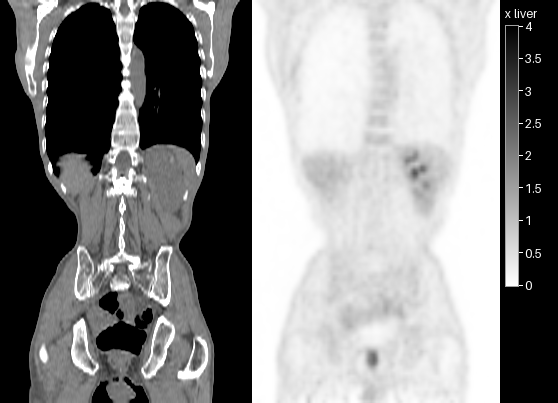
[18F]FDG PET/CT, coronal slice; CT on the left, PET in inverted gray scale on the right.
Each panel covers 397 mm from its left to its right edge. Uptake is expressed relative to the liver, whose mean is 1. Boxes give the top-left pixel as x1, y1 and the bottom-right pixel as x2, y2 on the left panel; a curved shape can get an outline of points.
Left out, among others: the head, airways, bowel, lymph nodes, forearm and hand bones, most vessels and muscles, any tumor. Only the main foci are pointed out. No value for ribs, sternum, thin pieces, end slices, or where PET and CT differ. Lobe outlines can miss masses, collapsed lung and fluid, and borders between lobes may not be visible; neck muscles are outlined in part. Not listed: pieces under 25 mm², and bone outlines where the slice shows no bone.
The plane lies in the back part of the trunk.
| Structure | Location | Uptake |
|---|---|---|
| left kidney | x1=147 y1=153 x2=165 y2=171 | - |
| liver | x1=59 y1=156 x2=90 y2=193 | mean uptake on this slice 1.0 times the whole liver's mean |
| left lower lobe | x1=139 y1=31 x2=201 y2=158 | mean uptake 0.2 times the liver's |
| right lower lobe | x1=45 y1=59 x2=121 y2=171 | mean uptake 0.2 times the liver's |
| left upper lobe | x1=134 y1=3 x2=196 y2=46 | mean uptake 0.2 times the liver's |
| right upper lobe | x1=47 y1=3 x2=119 y2=93 | mean uptake 0.1 times the liver's |
| spleen | x1=167 y1=147 x2=193 y2=180 | mean uptake 0.8 times the liver's |
| aorta | x1=130 y1=47 x2=146 y2=108 | mean uptake 0.7 times the liver's |
| left deep back muscles | x1=126 y1=187 x2=163 y2=252 | mean uptake 0.3 times the liver's |
| right deep back muscles | x1=81 y1=187 x2=117 y2=258 | mean uptake 0.4 times the liver's |
| left gluteus maximus | x1=200 y1=319 x2=204 y2=333 | - |
| right gluteus maximus | x1=39 y1=287 x2=58 y2=340 and x1=46 y1=375 x2=55 y2=393 | mean uptake 0.4 times the liver's |
| left gluteus medius | x1=171 y1=256 x2=202 y2=333 | mean uptake 0.3 times the liver's |
| right gluteus medius | x1=62 y1=253 x2=76 y2=315 | mean uptake 0.4 times the liver's |
| left ilium, acetabulum and ischium | x1=142 y1=316 x2=174 y2=377 | mean uptake 0.6 times the liver's |
| left ilium | x1=150 y1=247 x2=171 y2=305 | mean uptake 0.7 times the liver's |
| right hip bone | x1=71 y1=319 x2=97 y2=374 | mean uptake 0.7 times the liver's |
| right ilium | x1=75 y1=247 x2=93 y2=299 | mean uptake 0.7 times the liver's |
| sacrum | x1=129 y1=262 x2=153 y2=296 and x1=90 y1=262 x2=112 y2=296 and x1=111 y1=275 x2=130 y2=290 | mean uptake 0.7 times the liver's |
| left femur | x1=178 y1=337 x2=207 y2=380 | mean uptake 0.1 times the liver's |
| right femur | x1=39 y1=344 x2=47 y2=365 | - |
| left scapula | outline 194,0 199,0 200,3 209,3 210,0 213,0 214,3 211,34 213,71 211,77 208,77 207,74 212,65 210,55 211,22 208,12 203,11 202,8 196,8 | mean uptake 0.4 times the liver's |
| right scapula | outline 38,0 57,0 57,5 47,12 47,15 41,19 38,25 38,40 32,72 32,77 35,81 35,93 33,96 32,93 29,93 29,84 26,77 26,53 28,47 32,47 36,40 | mean uptake 0.6 times the liver's |
| vertebrae (parts of 17 levels) | x1=114 y1=0 x2=119 y2=2 and x1=128 y1=0 x2=131 y2=2 and x1=127 y1=0 x2=138 y2=18 and x1=111 y1=3 x2=122 y2=18 and x1=117 y1=19 x2=133 y2=33 and x1=118 y1=31 x2=132 y2=46 and x1=120 y1=47 x2=130 y2=58 and x1=123 y1=59 x2=129 y2=65 and x1=123 y1=81 x2=128 y2=83 and x1=121 y1=84 x2=130 y2=96 and x1=117 y1=97 x2=135 y2=111 and x1=114 y1=112 x2=138 y2=130 and x1=112 y1=131 x2=138 y2=149 and x1=108 y1=150 x2=119 y2=161 and x1=129 y1=150 x2=142 y2=165 and x1=100 y1=169 x2=145 y2=196 and x1=106 y1=187 x2=111 y2=196 and x1=132 y1=187 x2=135 y2=196 and x1=119 y1=197 x2=124 y2=211 and x1=119 y1=219 x2=124 y2=233 and x1=119 y1=234 x2=124 y2=252 and x1=106 y1=253 x2=136 y2=261 | mean uptake 0.8 times the liver's |
| right ribs | x1=101 y1=3 x2=108 y2=5 and x1=65 y1=6 x2=78 y2=15 and x1=114 y1=16 x2=115 y2=21 and x1=49 y1=28 x2=55 y2=40 and x1=45 y1=47 x2=50 y2=55 and x1=43 y1=62 x2=47 y2=74 and x1=42 y1=81 x2=47 y2=90 and x1=43 y1=97 x2=47 y2=105 and x1=42 y1=116 x2=45 y2=127 and x1=43 y1=141 x2=44 y2=152 and x1=48 y1=162 x2=51 y2=171 and x1=61 y1=184 x2=64 y2=193 | - |
| left ribs | x1=141 y1=0 x2=155 y2=5 and x1=163 y1=0 x2=176 y2=5 and x1=187 y1=16 x2=195 y2=24 and x1=196 y1=31 x2=201 y2=43 and x1=199 y1=50 x2=204 y2=58 and x1=200 y1=66 x2=205 y2=77 and x1=201 y1=87 x2=204 y2=99 and x1=201 y1=109 x2=204 y2=121 and x1=201 y1=134 x2=204 y2=146 and x1=197 y1=162 x2=200 y2=174 and x1=184 y1=191 x2=187 y2=199 | - |
There is also increased uptake at x1=118 y1=353 x2=123 y2=365 (peak uptake 2.3 times the liver's mean), outside the named organs. Uptake is also increased at x1=160 y1=166 x2=172 y2=177 (peak uptake 2.6 times the liver's mean).